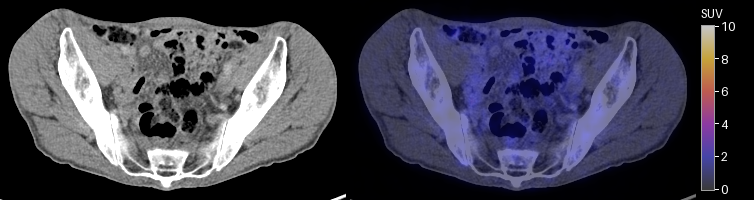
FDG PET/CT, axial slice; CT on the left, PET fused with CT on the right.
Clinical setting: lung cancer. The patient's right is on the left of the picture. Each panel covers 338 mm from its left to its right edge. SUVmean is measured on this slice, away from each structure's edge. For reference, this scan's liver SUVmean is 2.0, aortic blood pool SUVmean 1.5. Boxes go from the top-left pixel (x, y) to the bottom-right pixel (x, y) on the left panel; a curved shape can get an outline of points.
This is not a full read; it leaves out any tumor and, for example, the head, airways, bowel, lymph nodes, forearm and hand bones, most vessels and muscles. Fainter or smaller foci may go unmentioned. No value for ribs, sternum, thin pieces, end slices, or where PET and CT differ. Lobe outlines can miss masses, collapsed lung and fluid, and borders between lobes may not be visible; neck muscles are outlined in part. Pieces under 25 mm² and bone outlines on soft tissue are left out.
Pelvic level.
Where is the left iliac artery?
At (223, 60) to (230, 73).
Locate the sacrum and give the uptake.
Outline (112, 115) (118, 120) (119, 133) (127, 143) (128, 156) (135, 162) (148, 168) (151, 165) (148, 151) (178, 149) (187, 152) (182, 165) (185, 172) (193, 171) (206, 161) (205, 149) (225, 123) (216, 167) (199, 178) (183, 176) (172, 179) (168, 187) (159, 179) (126, 173) (115, 153); mean SUV 1.0.
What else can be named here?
Right iliac bone: (58, 28) to (114, 157); mean SUV 1.1
Left iliopsoas muscle: (231, 25) to (282, 84); mean SUV 0.8
Right gluteus minimus: outline (49, 25) (56, 32) (54, 71) (74, 110) (57, 99) (38, 64) (38, 48); mean SUV 0.6
Right gluteus medius: (14, 28) to (59, 114) and (65, 117) to (82, 130); mean SUV 0.6
Left gluteus maximus: outline (303, 128) (310, 129) (310, 136) (298, 147) (257, 159) (238, 173) (225, 174) (225, 169) (235, 158) (259, 143); mean SUV 0.6
Left gluteus medius: outline (302, 40) (310, 40) (327, 63) (331, 80) (330, 102) (315, 121) (260, 136) (260, 131) (296, 99) (308, 81); mean SUV 0.7
Left iliac vein: (219, 74) to (233, 94)
Right iliac artery: (120, 46) to (128, 54)
Right iliopsoas muscle: (65, 15) to (119, 81); mean SUV 0.8
Left iliac bone: outline (277, 37) (284, 38) (287, 49) (284, 87) (258, 124) (245, 135) (230, 161) (220, 167) (226, 126) (239, 110) (246, 86) (271, 53); mean SUV 1.2
Right gluteus maximus: outline (35, 118) (50, 120) (82, 138) (125, 175) (124, 181) (101, 168) (54, 150) (35, 128); mean SUV 0.6
Left gluteus minimus: outline (292, 42) (301, 43) (304, 76) (290, 101) (278, 113) (269, 116) (269, 109) (288, 85); mean SUV 0.7
Right iliac vein: (120, 60) to (127, 74)